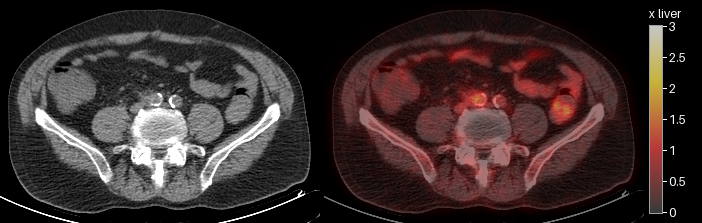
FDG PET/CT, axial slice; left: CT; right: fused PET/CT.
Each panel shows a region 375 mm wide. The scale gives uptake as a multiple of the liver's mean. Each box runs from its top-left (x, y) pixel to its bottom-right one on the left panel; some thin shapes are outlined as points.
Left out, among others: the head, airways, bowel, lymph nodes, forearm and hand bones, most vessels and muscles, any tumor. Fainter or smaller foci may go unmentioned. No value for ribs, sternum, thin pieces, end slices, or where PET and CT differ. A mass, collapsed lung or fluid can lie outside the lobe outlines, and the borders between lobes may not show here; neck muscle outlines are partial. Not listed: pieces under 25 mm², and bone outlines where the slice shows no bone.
Level of the iliac crests.
Outlined structures:
- Left common iliac artery: (168, 95) to (181, 107)
- Right common iliac artery: (143, 94) to (162, 105)
- Right common iliac vein: (131, 103) to (143, 112)
- Left paraspinal muscles: (166, 168) to (198, 200); about 0.4 x liver
- Right paraspinal muscles: (113, 162) to (152, 199); about 0.4 x liver
- Left gluteus medius: (216, 128) to (273, 178); about 0.3 x liver
- Right gluteus medius: outline (46, 132) (84, 153) (92, 163) (94, 172) (89, 174) (61, 158) (48, 143); about 0.3 x liver
- Left psoas muscle: (188, 104) to (221, 140); about 0.3 x liver
- Left iliopsoas muscle: (218, 135) to (235, 147)
- Right psoas muscle: (92, 107) to (128, 140); about 0.4 x liver
- Right iliacus muscle: (71, 130) to (87, 140)
- Left iliac bone: outline (275, 104) (278, 107) (277, 119) (255, 137) (232, 149) (218, 164) (211, 182) (203, 189) (200, 176) (209, 158) (251, 130) (263, 118) (268, 108); about 0.5 x liver
- Right iliac bone: outline (38, 109) (64, 131) (103, 156) (111, 173) (108, 181) (102, 179) (96, 166) (82, 149) (69, 144) (37, 122) (35, 112); about 0.5 x liver
- Vertebrae (parts of two levels): (133, 108) to (185, 144) and outline (138, 143) (149, 150) (148, 152) (145, 150) (142, 151) (136, 161) (131, 159) (131, 150) (128, 148) (117, 152) (114, 151) (118, 146) (125, 145) (133, 147) and (168, 143) to (204, 164) and (137, 152) to (149, 164) and (171, 155) to (180, 164) and (157, 161) to (162, 174) and (155, 171) to (161, 182)